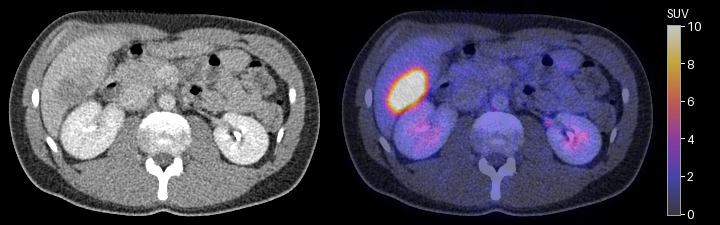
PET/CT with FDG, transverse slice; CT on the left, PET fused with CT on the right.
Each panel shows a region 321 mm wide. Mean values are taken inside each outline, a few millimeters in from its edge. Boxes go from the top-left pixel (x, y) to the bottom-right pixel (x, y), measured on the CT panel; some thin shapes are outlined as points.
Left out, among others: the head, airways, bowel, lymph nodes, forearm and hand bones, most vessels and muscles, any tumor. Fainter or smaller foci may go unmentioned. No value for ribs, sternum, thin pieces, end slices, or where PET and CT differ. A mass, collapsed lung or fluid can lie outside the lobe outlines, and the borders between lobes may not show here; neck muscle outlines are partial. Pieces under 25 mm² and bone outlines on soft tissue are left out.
Abdominal level.
Anatomy and uptake:
Left kidney: (213, 114) to (268, 164); mean SUV 2.5
Right kidney: (61, 102) to (123, 158); mean SUV 2.6
Liver: outline (95, 34) (112, 35) (123, 41) (120, 47) (109, 52) (108, 67) (97, 87) (95, 73) (86, 65) (77, 66) (56, 83) (51, 103) (62, 116) (62, 121) (53, 136) (44, 124) (41, 111) (44, 75) (66, 46) (78, 38); mean SUV 1.8
Pancreas: (123, 57) to (163, 84); mean SUV 1.6
Stomach with its contents: (152, 40) to (206, 56); mean SUV 1.0
Aorta: (158, 92) to (175, 110)
IVC: (124, 83) to (152, 104); mean SUV 1.2
Left paraspinal muscles: (170, 168) to (246, 204); mean SUV 0.5
Right paraspinal muscles: (73, 166) to (155, 204); mean SUV 0.7
Left psoas muscle: (189, 117) to (217, 159); mean SUV 0.9
Right psoas muscle: (112, 118) to (135, 156); mean SUV 0.9
Vertebrae (parts of two levels): (140, 112) to (188, 133) and (146, 159) to (152, 168) and (175, 159) to (182, 171) and outline (153, 165) (159, 166) (163, 172) (169, 166) (174, 165) (179, 172) (179, 174) (170, 174) (166, 180) (166, 198) (158, 198) (160, 179) (149, 171)
Right ribs: (32, 89) to (37, 104) and (47, 137) to (55, 150)
Left ribs: (290, 89) to (294, 101) and (278, 128) to (282, 141)
Increased uptake in or close to the left kidney lies at (237, 133) to (251, 146); SUV up to 4.6 here.
Further areas of uptake in the abdomen or pelvis: (52, 66) to (95, 115); peak above the display maximum of SUV 10.